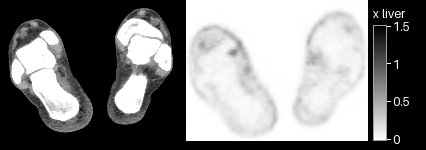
18F-FDG PET/CT, axial view; CT on the left, PET in inverted gray scale on the right.
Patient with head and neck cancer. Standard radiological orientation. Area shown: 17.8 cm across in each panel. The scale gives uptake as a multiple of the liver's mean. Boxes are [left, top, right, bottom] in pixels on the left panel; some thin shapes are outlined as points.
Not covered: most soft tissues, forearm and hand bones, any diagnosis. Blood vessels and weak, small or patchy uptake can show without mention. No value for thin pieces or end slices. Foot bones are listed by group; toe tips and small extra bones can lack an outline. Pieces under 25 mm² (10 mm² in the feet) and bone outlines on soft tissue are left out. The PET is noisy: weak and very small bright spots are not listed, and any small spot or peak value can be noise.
Ankle or foot level.
Left fibula [153, 43, 170, 69]: mean uptake 0.1 times the liver's. Right fibula: [11, 59, 24, 82]. Left tibia [118, 18, 161, 45]: mean uptake 0.2 times the liver's. Right tibia: [39, 30, 57, 46]. The left tarsal bones are at [115, 73, 146, 113] and [127, 33, 161, 66], mean uptake 0.1 times the liver's. The right tarsal bones are at [16, 37, 78, 120], mean uptake 0.1 times the liver's.